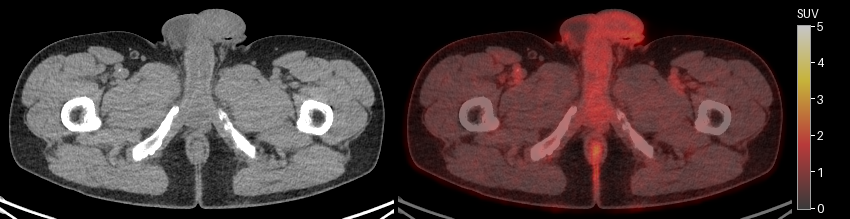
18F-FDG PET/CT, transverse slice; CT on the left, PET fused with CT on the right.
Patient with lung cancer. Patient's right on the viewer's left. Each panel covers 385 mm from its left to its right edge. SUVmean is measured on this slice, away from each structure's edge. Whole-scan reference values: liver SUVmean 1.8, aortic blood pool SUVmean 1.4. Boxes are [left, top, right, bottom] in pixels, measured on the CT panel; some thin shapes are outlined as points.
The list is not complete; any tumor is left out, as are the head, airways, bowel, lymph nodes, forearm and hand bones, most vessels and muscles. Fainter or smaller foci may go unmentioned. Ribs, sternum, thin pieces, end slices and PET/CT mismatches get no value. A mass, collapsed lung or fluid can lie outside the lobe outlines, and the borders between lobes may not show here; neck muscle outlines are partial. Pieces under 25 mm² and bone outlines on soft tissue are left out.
The slice passes through the pelvis.
[{"structure": "left gluteus maximus", "location": "[235, 147, 342, 194]", "uptake": "SUVmean 0.6"}, {"structure": "right gluteus maximus", "location": "[51, 146, 165, 192]", "uptake": "SUVmean 0.5"}, {"structure": "left inferior pubic (ischiopubic) ramus and ischium", "location": "outline 219,111 225,114 233,128 253,147 253,157 236,146 219,118"}, {"structure": "right inferior pubic (ischiopubic) ramus and ischium", "location": "outline 173,107 177,108 177,112 160,145 151,154 136,160 133,149 159,128", "uptake": "SUVmean 1.0"}, {"structure": "left femur", "location": "[296, 100, 332, 134]", "uptake": "SUVmean 0.5"}, {"structure": "right femur", "location": "[61, 96, 101, 131]", "uptake": "SUVmean 0.5"}]